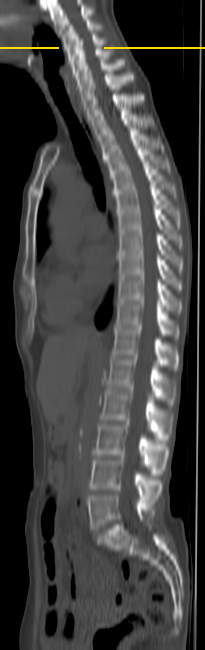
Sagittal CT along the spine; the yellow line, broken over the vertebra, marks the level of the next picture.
The line crosses the C4 vertebral body.
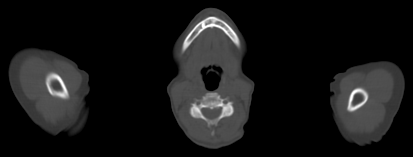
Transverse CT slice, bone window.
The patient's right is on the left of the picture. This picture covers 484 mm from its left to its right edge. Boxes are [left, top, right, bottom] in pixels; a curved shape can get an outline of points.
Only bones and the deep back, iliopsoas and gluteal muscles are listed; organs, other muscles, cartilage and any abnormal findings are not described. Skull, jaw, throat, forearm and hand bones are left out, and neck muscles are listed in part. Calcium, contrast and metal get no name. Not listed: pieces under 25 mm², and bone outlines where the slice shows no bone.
[{"structure": "part of C3", "location": "[205, 93, 217, 97]"}, {"structure": "C4 vertebra", "location": "[190, 95, 232, 126]"}, {"structure": "left humerus", "location": "[347, 86, 369, 111]"}, {"structure": "right humerus", "location": "[44, 71, 68, 98]"}]